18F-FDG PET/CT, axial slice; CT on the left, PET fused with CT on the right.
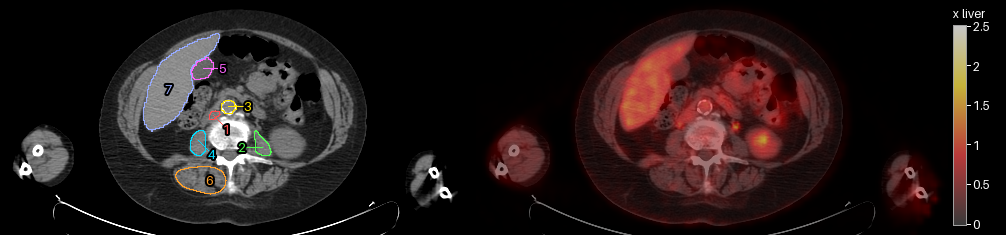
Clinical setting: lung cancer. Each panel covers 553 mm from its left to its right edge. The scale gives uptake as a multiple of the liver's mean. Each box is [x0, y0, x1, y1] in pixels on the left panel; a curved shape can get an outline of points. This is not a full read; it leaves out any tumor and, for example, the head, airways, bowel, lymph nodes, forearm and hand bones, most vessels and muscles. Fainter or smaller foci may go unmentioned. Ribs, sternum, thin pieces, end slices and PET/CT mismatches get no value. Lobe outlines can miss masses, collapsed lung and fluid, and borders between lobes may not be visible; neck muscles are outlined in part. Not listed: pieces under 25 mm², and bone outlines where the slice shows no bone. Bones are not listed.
Abdomen.
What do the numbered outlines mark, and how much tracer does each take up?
1: IVC
2: left psoas muscle, about 0.3 x liver
3: aorta
4: right psoas muscle, about 0.4 x liver
5: gallbladder, about 0.5 x liver
6: right paraspinal muscles, about 0.3 x liver
7: liver, here 1.0 times the whole liver's mean
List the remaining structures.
Left kidney: [270, 128, 305, 157]; about 1.0 x liver
Left paraspinal muscles: [236, 166, 283, 195]; about 0.2 x liver